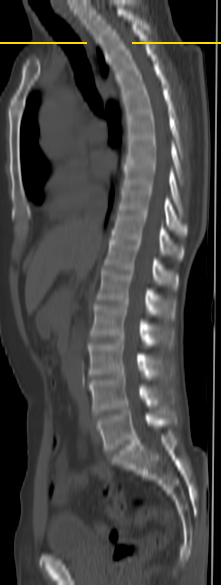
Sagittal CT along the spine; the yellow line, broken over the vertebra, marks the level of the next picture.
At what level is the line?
Level: T3.
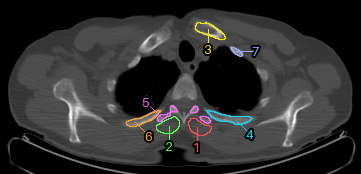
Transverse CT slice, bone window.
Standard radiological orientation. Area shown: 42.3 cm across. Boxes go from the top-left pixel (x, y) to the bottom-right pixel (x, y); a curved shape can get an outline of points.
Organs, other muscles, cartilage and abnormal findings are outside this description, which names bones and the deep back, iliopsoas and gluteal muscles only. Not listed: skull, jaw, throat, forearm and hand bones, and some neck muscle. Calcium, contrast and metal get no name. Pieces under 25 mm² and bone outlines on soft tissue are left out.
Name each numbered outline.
1: left paraspinal muscles
2: right paraspinal muscles
3: left clavicle
4: left rib 4
5: T4
6: right rib 4
7: left rib 1
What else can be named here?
T3: (172, 76) to (196, 99) and (172, 112) to (193, 122)
Left rib 2: (257, 69) to (267, 80)
Left rib 3: (259, 98) to (268, 107)
Right rib 1: (128, 52) to (140, 67)
Right rib 2: (108, 80) to (115, 91)
Right rib 3: (108, 104) to (116, 112)
Right clavicle: (137, 33) to (168, 53)
Left scapula: outline (301, 90) (308, 90) (313, 100) (297, 114) (292, 144) (286, 146) (283, 144) (283, 125) (276, 121) (263, 121) (272, 117)
Right scapula: outline (62, 78) (73, 80) (76, 92) (102, 119) (90, 116) (81, 118) (76, 125) (79, 141) (75, 142) (69, 139) (68, 109) (53, 94) (53, 84)